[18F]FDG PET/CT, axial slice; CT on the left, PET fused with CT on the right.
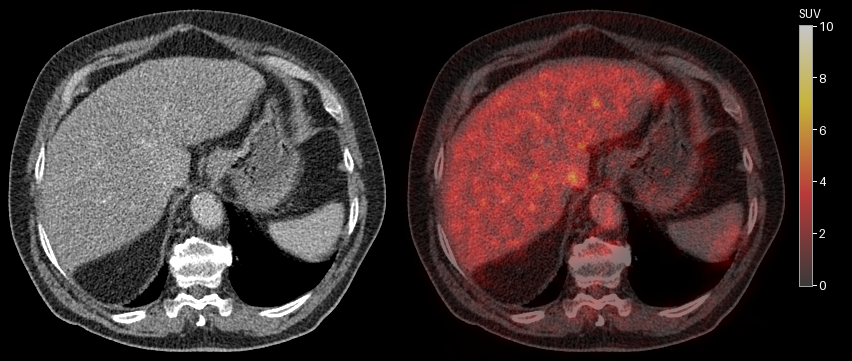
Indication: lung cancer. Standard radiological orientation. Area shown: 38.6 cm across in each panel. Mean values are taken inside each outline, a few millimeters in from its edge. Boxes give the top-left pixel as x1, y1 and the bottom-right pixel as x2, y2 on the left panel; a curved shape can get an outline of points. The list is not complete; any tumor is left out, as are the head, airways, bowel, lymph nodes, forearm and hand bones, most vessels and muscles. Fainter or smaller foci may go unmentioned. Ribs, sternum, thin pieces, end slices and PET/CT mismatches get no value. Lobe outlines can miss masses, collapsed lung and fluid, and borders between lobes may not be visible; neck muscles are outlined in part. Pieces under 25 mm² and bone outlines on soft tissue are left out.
Lower chest and upper abdomen.
Structures:
- Liver: x1=43 y1=56 x2=265 y2=272; SUVmean about 2.7
- Left lower lobe: x1=227 y1=208 x2=333 y2=305; SUVmean about 0.1
- Right lower lobe: outline 166,266 165,281 159,295 145,304 132,305 149,289
- Spleen: x1=267 y1=203 x2=343 y2=259
- Stomach: x1=207 y1=99 x2=302 y2=213; SUVmean about 0.9
- Aorta: x1=190 y1=191 x2=223 y2=228; SUVmean about 2.2
- Inferior vena cava: x1=166 y1=171 x2=180 y2=187
- Left deep back muscles: x1=207 y1=311 x2=259 y2=332; SUVmean about 0.8
- Right deep back muscles: x1=141 y1=310 x2=194 y2=333; SUVmean about 0.8
- Vertebrae (parts of three levels): x1=170 y1=237 x2=231 y2=267 and x1=175 y1=271 x2=220 y2=289 and x1=164 y1=293 x2=231 y2=316 and x1=197 y1=314 x2=203 y2=325; SUVmean about 1.7
- Right ribs: x1=36 y1=148 x2=43 y2=182 and x1=40 y1=225 x2=65 y2=275 and x1=113 y1=311 x2=145 y2=322
- Left ribs: x1=326 y1=105 x2=342 y2=118 and x1=344 y1=149 x2=353 y2=172 and x1=349 y1=199 x2=357 y2=233 and outline 304,296 308,296 297,307 283,315 260,315 263,311 276,310 281,306 296,302